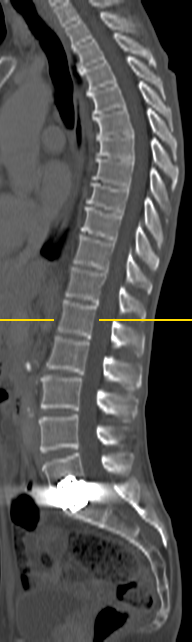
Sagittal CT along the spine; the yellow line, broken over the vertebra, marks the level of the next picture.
The slice is at L1.
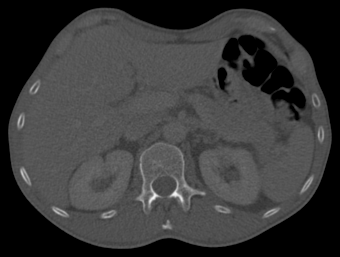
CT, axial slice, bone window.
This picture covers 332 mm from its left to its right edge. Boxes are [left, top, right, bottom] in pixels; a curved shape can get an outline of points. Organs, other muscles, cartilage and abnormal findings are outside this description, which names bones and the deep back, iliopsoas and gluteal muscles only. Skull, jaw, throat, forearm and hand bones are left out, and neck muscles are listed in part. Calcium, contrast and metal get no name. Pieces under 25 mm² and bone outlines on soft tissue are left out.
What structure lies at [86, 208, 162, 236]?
Right deep back muscles.
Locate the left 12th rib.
At [215, 206, 230, 213].
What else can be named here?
Right 9th rib: [18, 112, 23, 128]
Left 11th rib: [263, 208, 279, 216]
Left deep back muscles: [174, 200, 251, 236]
Right 11th rib: [52, 206, 68, 216]
L1 vertebra: [135, 141, 205, 213]
Left 10th rib: [300, 175, 313, 193]
Part of T12: [163, 220, 170, 228]
Left 9th rib: [318, 126, 324, 140]
Right 12th rib: [100, 211, 114, 217]
Right 8th rib: [29, 80, 39, 93]
Right 10th rib: [20, 166, 30, 184]
Left 8th rib: [312, 94, 319, 107]